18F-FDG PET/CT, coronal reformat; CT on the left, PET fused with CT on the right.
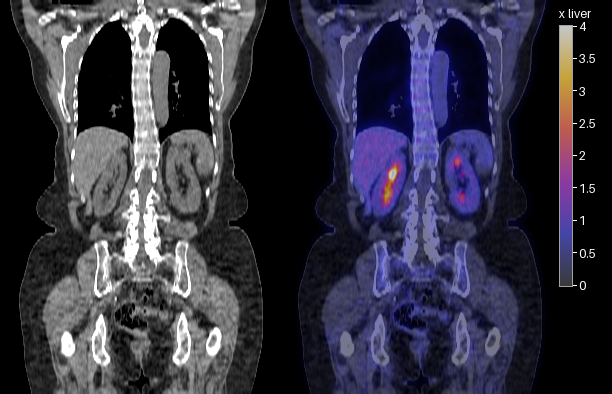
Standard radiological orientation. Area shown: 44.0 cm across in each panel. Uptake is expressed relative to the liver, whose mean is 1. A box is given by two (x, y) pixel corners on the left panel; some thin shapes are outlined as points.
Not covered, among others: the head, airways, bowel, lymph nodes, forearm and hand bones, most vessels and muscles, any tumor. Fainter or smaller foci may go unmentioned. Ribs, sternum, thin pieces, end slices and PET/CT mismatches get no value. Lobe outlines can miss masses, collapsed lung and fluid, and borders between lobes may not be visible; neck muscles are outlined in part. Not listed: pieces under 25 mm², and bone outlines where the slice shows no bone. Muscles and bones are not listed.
The plane lies in the back part of the trunk.
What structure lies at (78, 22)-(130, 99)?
Right upper lobe, mean uptake 0.2 times the liver's.
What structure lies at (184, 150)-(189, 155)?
Pancreas.
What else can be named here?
Right kidney: (92, 153)-(126, 215); mean uptake 1.2 times the liver's
Aorta: (153, 50)-(169, 124); mean uptake 0.7 times the liver's
Left lower lobe: (160, 66)-(210, 140); mean uptake 0.3 times the liver's
Spleen: (170, 131)-(213, 174); mean uptake 0.7 times the liver's
Right lower lobe: (77, 72)-(132, 140); mean uptake 0.4 times the liver's
Right middle lobe: (78, 97)-(95, 108)
Left kidney: (166, 147)-(200, 212); mean uptake 1.0 times the liver's
Liver: (75, 128)-(127, 196) and (86, 200)-(91, 215); mean uptake on this slice 1.0 times the whole liver's mean
Left upper lobe: (157, 19)-(208, 80); mean uptake 0.2 times the liver's
On PET there is increased uptake at (176, 159)-(179, 165) and (182, 194)-(184, 199), in or next to the left kidney (highest among them: peak uptake 2.4 times the liver's mean). On PET there is increased uptake at (104, 163)-(119, 202), in or next to the right kidney (peak above 4 times the liver's mean, the top of the scale).